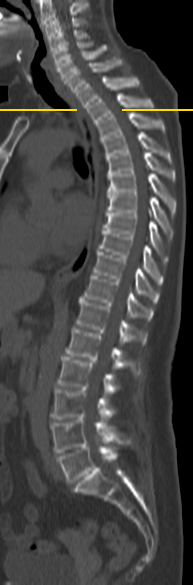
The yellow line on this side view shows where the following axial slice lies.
The line crosses the T2 vertebral body.
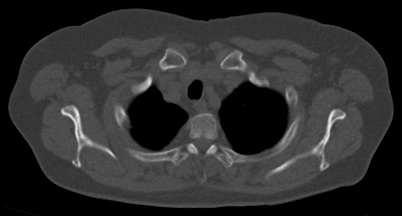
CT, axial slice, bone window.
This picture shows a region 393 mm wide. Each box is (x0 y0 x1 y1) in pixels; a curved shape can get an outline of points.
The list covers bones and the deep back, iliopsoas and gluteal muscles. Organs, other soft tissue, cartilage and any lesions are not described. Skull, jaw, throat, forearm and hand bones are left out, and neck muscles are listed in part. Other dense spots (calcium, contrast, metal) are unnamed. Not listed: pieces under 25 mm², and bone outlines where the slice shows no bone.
[{"structure": "T2", "location": "(189 113 216 138)"}, {"structure": "part of T3", "location": "(207 145 231 166) and (174 153 188 163) and (187 144 197 151)"}, {"structure": "left rib 1", "location": "(249 73 268 85)"}, {"structure": "left rib 2", "location": "(286 87 297 104)"}, {"structure": "left rib 3", "location": "(266 118 297 157) and (221 147 257 161)"}, {"structure": "right rib 1", "location": "(134 76 151 93)"}, {"structure": "right rib 2", "location": "(115 107 126 128)"}, {"structure": "right rib 3", "location": "(129 149 178 161)"}, {"structure": "left clavicle", "location": "(220 51 249 72)"}, {"structure": "right clavicle", "location": "(156 48 186 70)"}, {"structure": "left scapula", "location": "outline 334,108 342,110 345,117 334,122 330,129 325,149 328,166 321,169 320,158 309,154 300,157 299,163 274,171 320,138 327,116"}, {"structure": "right scapula", "location": "outline 69,104 78,108 86,132 110,153 84,146 78,156 80,165 72,162 76,155 74,124 61,113 61,109"}, {"structure": "left paraspinal muscles", "location": "(206 158 233 181)"}, {"structure": "right paraspinal muscles", "location": "(169 156 197 180)"}]